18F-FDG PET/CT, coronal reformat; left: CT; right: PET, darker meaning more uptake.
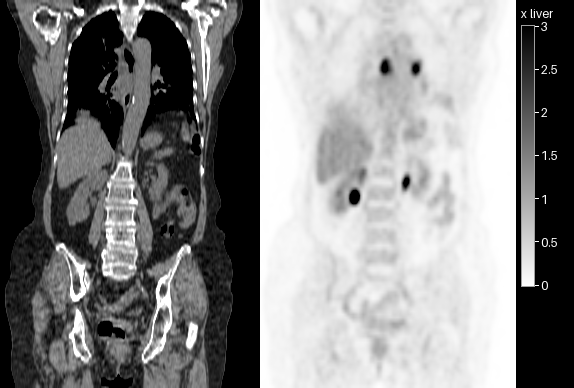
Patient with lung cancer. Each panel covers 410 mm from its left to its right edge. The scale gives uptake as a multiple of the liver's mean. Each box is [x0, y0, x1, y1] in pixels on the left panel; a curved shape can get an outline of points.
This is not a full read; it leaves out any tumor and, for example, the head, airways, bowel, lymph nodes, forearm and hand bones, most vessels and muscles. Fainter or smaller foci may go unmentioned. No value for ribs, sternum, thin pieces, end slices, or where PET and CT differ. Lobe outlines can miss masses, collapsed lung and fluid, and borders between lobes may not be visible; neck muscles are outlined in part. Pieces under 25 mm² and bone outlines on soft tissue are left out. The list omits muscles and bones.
The plane lies in the middle of the trunk.
Right adrenal gland: [105, 160, 109, 165]. The left kidney is at [144, 160, 168, 202]. The right kidney is at [66, 169, 106, 221], mean uptake 0.9 times the liver's. Liver, [57, 113, 111, 187], here 1.1 times the whole liver's mean. Left lower lobe at [162, 63, 191, 102] and [156, 91, 175, 109] and [142, 106, 152, 134]. Right lower lobe outline 99,78 101,80 96,84 96,90 103,91 104,94 107,94 108,91 111,94 109,99 119,103 122,110 115,146 112,146 108,140 106,131 103,130 99,119 95,115 91,115 90,112 76,112 71,124 68,127 63,127 69,103 79,94 85,94 86,91 93,88: mean uptake 0.6 times the liver's. Right middle lobe, [67, 78, 98, 102], mean uptake 0.3 times the liver's. Left upper lobe, [138, 13, 189, 65], mean uptake 0.3 times the liver's. The right upper lobe is at [69, 13, 120, 80], mean uptake 0.3 times the liver's. Pancreas at [156, 150, 173, 159]. The spleen is at [181, 125, 189, 140]. Stomach, [140, 131, 161, 149], mean uptake 0.7 times the liver's. Aorta [122, 38, 151, 152]: mean uptake 0.8 times the liver's.
On PET there is increased uptake at [143, 175, 149, 187], in or next to the left kidney (peak above 3 times the liver's mean, the top of the scale). Increased uptake in or close to the right kidney lies at [89, 188, 99, 202]; peak above 3 times the liver's mean, the top of the scale.
There is a focus of increased uptake in the chest, near the midline, next to the aorta (peak above 3 times the liver's mean, the top of the scale), at [119, 56, 131, 77]. A focus of increased uptake lies in the chest, left of the midline, next to the aorta and the left upper lobe, at [152, 59, 160, 74]; peak above 3 times the liver's mean, the top of the scale.